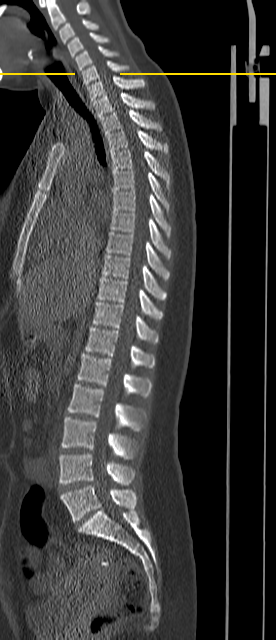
The yellow line on this side view shows where the following axial slice lies.
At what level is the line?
Level: C6.
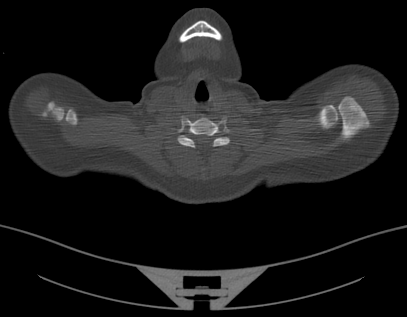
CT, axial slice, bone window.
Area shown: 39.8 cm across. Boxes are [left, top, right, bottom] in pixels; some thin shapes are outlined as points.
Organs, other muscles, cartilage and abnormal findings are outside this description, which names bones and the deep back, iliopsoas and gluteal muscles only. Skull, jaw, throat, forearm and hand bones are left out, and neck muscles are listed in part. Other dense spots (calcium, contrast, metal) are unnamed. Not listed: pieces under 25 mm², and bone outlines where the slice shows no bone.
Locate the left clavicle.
At [311, 106, 337, 127].
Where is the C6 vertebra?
At [180, 117, 228, 136] and [214, 141, 228, 145] and [180, 141, 194, 146].
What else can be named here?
Right scapula: [43, 102, 63, 121]
Part of C7: [178, 135, 193, 142] and [215, 137, 228, 140]
Left scapula: [338, 97, 368, 141]
Right clavicle: [66, 110, 78, 125]
Left deep back muscles (part): [210, 147, 236, 173]
Right deep back muscles (part): [169, 147, 197, 173]